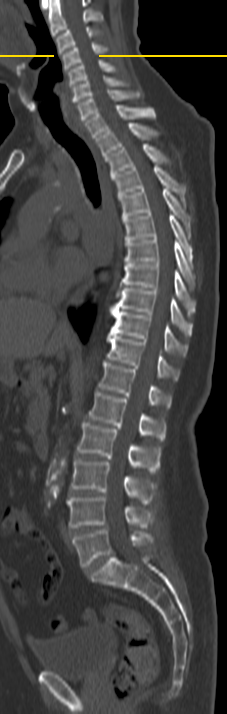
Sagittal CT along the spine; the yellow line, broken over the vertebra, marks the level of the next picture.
The slice is at C4.
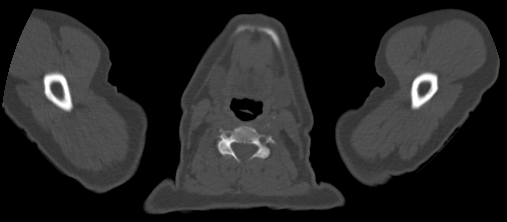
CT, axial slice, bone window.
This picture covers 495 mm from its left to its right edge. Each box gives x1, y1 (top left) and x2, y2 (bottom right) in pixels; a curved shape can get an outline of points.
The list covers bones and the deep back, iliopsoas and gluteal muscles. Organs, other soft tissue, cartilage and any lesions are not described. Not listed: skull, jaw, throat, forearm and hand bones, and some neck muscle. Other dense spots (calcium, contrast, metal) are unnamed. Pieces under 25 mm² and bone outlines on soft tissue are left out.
The C4 vertebra is at x1=218 y1=127 x2=274 y2=162. Left humerus: x1=410 y1=70 x2=437 y2=110. Right humerus: x1=43 y1=70 x2=72 y2=112.